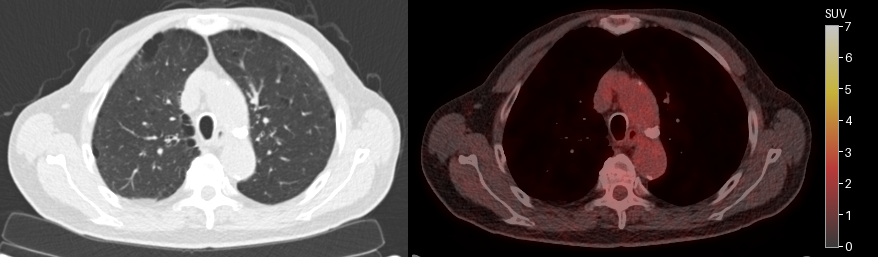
FDG PET/CT, transverse slice (lung window); left: CT; right: fused PET/CT.
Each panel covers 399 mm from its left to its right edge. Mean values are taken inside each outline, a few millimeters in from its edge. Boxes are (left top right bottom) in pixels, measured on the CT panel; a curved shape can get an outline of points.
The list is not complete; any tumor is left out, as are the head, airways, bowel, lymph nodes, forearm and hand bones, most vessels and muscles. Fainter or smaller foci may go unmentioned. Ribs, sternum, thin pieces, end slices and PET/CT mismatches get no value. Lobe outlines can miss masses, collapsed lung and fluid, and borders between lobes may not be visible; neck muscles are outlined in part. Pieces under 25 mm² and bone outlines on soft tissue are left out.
The slice passes through the chest.
[{"structure": "left lower lobe", "location": "(236 169 314 204)", "uptake": "SUVmean about 0.3"}, {"structure": "right lower lobe", "location": "(158 183 181 199)"}, {"structure": "left upper lobe", "location": "(208 29 335 178)", "uptake": "SUVmean about 0.3"}, {"structure": "right upper lobe", "location": "(91 29 207 199)", "uptake": "SUVmean about 0.3"}, {"structure": "aorta", "location": "(207 80 247 128) and (221 139 255 178)", "uptake": "SUVmean about 1.5"}, {"structure": "left deep back muscles", "location": "(215 208 244 225)", "uptake": "SUVmean about 0.7"}, {"structure": "right deep back muscles", "location": "(168 208 203 225)", "uptake": "SUVmean about 0.6"}, {"structure": "left scapula", "location": "outline 358,149 367,149 368,154 355,165 345,184 331,198 316,208 308,218 301,217 301,214 320,205 347,178"}, {"structure": "right scapula", "location": "outline 58,155 63,156 66,170 75,187 119,224 96,221 100,215 98,211 72,187 64,169 59,164 47,161 48,156"}, {"structure": "sternum", "location": "(190 15 225 32)"}, {"structure": "vertebrae (parts of two levels)", "location": "(196 154 220 167) and outline 194,162 203,169 221,169 220,193 238,202 239,209 229,204 212,208 188,204 179,210 174,209 174,204 191,197 195,191 188,172 and (205 209 212 228)", "uptake": "SUVmean about 1.2"}, {"structure": "right ribs", "location": "(88 85 107 121) and (82 145 94 171) and (99 188 120 207)"}, {"structure": "left ribs", "location": "(284 40 317 71) and (336 111 344 153) and (299 174 328 204) and (223 178 233 192)"}]